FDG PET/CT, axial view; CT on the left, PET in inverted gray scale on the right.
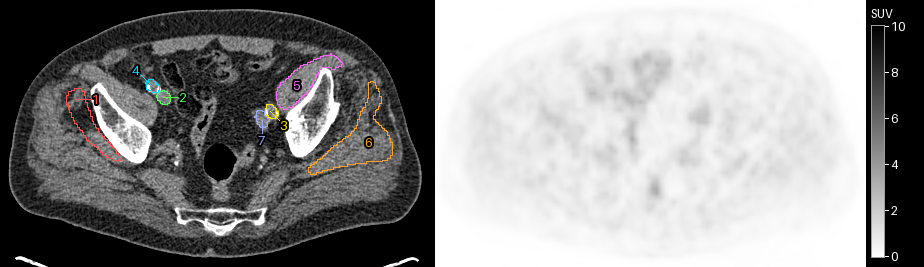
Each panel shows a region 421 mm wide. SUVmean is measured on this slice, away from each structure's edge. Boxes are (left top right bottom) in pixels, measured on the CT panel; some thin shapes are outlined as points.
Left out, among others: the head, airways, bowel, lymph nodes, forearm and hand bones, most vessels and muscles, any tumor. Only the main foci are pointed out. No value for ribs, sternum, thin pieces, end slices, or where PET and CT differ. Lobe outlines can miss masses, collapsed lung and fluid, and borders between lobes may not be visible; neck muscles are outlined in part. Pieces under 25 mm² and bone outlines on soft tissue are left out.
Pelvis.
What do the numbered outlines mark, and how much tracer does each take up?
1: right gluteus minimus, mean SUV 0.8
2: right external iliac vein
3: left external iliac artery
4: right external iliac artery
5: left iliopsoas muscle, mean SUV 0.8
6: left gluteus medius, mean SUV 1.1
7: left external iliac vein
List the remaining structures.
Left gluteus maximus: (268 159 396 227); mean SUV 0.8
Right gluteus maximus: outline 36,159 59,170 85,171 153,196 172,213 173,231 159,231 144,221 104,207 46,194 34,174; mean SUV 0.8
Right gluteus medius: (33 93 98 167); mean SUV 1.1
Left gluteus minimus: outline 347,75 358,82 355,114 346,132 325,146 325,139 342,114 345,103 343,81; mean SUV 0.7
Right iliopsoas muscle: outline 89,67 98,68 149,95 155,104 150,121 137,120 111,97 102,84 83,77 82,71; mean SUV 0.8
Left pelvic bone: (285 68 339 157); mean SUV 0.9
Right iliac bone: (91 84 150 163); mean SUV 1.3
Sacrum: (174 207 265 235); mean SUV 0.7